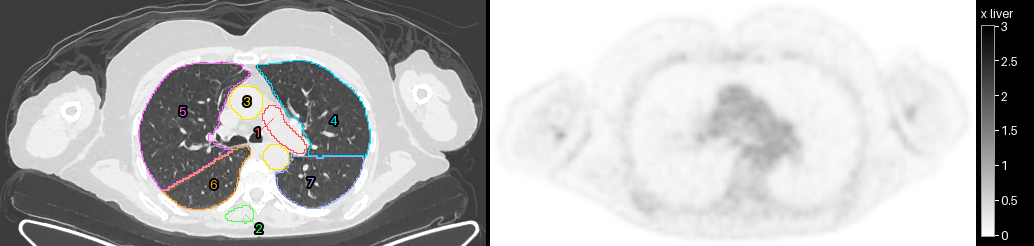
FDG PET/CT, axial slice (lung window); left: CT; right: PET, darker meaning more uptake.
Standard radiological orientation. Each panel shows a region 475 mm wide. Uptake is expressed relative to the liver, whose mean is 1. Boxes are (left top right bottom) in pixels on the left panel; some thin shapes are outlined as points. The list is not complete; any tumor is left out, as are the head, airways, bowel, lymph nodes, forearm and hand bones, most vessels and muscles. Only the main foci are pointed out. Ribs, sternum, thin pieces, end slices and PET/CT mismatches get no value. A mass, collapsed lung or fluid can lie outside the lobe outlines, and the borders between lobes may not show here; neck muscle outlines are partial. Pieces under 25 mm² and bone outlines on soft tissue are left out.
Chest.
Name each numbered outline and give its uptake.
1: pulmonary artery, about 0.8 x liver
2: right paraspinal muscles, about 0.4 x liver
3: aorta, about 0.9 x liver
4: upper lobe of the left lung, about 0.1 x liver
5: upper lobe of the right lung, about 0.1 x liver
6: lower lobe of the right lung, about 0.2 x liver
7: lower lobe of the left lung, about 0.1 x liver
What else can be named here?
Left paraspinal muscles: (262 205 289 221); about 0.4 x liver
Left humerus: (412 83 433 103); about 0.2 x liver
Right humerus: (60 101 81 120); about 0.2 x liver
Left scapula: (346 198 367 218)
Right scapula: (140 193 167 218)
Sternum: (233 53 258 63)
Vertebrae (parts of two levels): (245 159 264 169) and outline 268,173 273,176 268,182 270,194 284,207 284,211 274,206 271,200 263,201 265,190 259,186 254,186 248,192 251,201 242,200 245,194 243,182 255,179 262,181 and (254 206 262 214)
Right ribs: (164 62 187 75) and (133 111 141 133) and (137 157 144 176) and (214 183 243 212) and (157 194 181 213)
Left ribs: (305 57 321 64) and (358 91 369 109) and (370 131 375 150) and (354 168 367 192) and outline 272,182 293,204 304,208 330,210 329,212 313,217 289,210 271,192